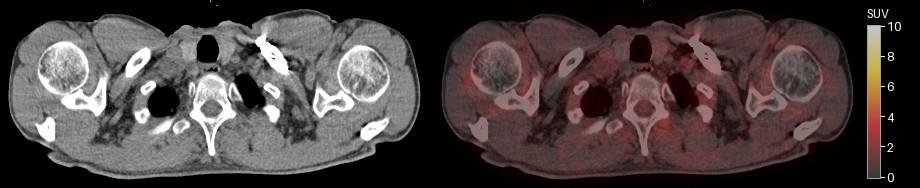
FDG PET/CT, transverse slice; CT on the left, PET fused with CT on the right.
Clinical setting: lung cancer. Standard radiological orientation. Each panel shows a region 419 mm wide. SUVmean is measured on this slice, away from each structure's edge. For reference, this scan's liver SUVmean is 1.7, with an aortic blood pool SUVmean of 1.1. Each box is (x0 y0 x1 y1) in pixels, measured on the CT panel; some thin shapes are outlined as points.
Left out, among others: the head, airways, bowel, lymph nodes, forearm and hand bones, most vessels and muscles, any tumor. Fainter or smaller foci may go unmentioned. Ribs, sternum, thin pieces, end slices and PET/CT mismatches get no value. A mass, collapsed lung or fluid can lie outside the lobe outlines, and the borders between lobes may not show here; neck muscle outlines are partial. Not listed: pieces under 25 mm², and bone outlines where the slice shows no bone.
The slice passes through the thoracic inlet.
Structures:
Left upper lobe: (238 76 262 104)
Right upper lobe: (149 88 176 115)
Left thyroid lobe: (219 39 235 64); SUVmean about 1.1, below the liver
Right thyroid lobe: (181 41 196 61)
Left deep back muscles: (217 124 246 154); SUVmean about 1.1
Right deep back muscles: (172 124 203 151); SUVmean about 1.1
Left clavicle: (255 36 288 75); SUVmean about 0.9
Right clavicle: (125 47 150 78); SUVmean about 0.5
Left humerus: (337 45 389 103); SUVmean about 0.3
Right humerus: (37 41 88 97); SUVmean about 0.5
Left scapula: (314 87 358 116) and (361 118 387 140); SUVmean about 0.7
Right scapula: (56 77 106 115) and (36 118 55 141); SUVmean about 0.8
Vertebrae (parts of three levels): (203 75 223 83) and outline 200,84 223,87 231,109 236,113 221,121 214,131 213,154 209,154 203,125 191,117 and (174 119 188 132); SUVmean about 1.0
Right ribs: (141 82 154 94) and (136 109 150 122) and (157 121 171 132)
Left ribs: (264 84 279 97) and (229 85 236 96) and (264 105 277 120)